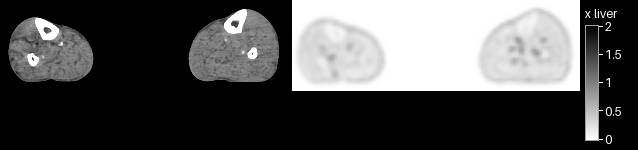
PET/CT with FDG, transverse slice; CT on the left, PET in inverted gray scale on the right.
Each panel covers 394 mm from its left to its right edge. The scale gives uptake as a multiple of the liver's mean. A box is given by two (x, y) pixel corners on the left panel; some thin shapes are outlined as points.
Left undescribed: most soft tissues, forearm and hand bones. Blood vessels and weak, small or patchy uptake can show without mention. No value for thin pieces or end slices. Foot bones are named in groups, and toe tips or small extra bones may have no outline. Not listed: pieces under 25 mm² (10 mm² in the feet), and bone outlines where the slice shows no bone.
The slice passes through the lower legs.
Outlined structures:
Left fibula: (247, 47)-(257, 58)
Right fibula: (27, 53)-(38, 66); mean uptake 0.3 times the liver's
Left tibia: (224, 9)-(246, 33); mean uptake 0.1 times the liver's
Right tibia: (35, 18)-(58, 39); mean uptake 0.2 times the liver's